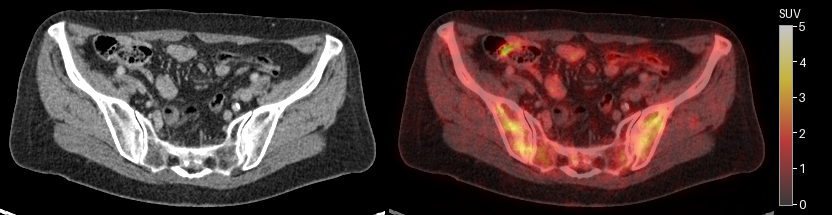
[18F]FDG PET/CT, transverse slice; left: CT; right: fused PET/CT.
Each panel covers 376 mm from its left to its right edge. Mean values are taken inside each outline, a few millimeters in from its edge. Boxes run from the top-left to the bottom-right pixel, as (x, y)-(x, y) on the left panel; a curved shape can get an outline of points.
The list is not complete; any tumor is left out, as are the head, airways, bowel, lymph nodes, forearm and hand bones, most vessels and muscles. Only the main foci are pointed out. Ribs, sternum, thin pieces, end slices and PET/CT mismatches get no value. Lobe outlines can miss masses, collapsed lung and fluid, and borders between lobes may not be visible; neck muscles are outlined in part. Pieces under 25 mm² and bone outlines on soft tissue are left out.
The slice passes through the pelvis.
Outlined structures:
- Left iliac artery: (251, 72)-(257, 80)
- Right iliac artery: (117, 68)-(123, 73)
- Left iliac vein: (238, 88)-(251, 100)
- Right iliac vein: (137, 83)-(145, 93)
- Left deep back muscles: (203, 175)-(223, 185)
- Right deep back muscles: (155, 169)-(183, 182)
- Left gluteus maximus: outline (314, 134) (324, 140) (316, 153) (285, 163) (256, 179) (240, 182) (243, 175) (259, 168) (269, 155); SUVmean 0.6
- Right gluteus maximus: outline (55, 123) (66, 124) (99, 141) (115, 154) (137, 164) (150, 175) (150, 179) (135, 179) (64, 147) (52, 134); SUVmean 0.6
- Left gluteus medius: outline (335, 66) (344, 71) (345, 83) (344, 94) (331, 119) (271, 147) (278, 124) (292, 106) (316, 94) (328, 82); SUVmean 0.9
- Right gluteus medius: outline (43, 63) (67, 91) (82, 98) (99, 114) (110, 132) (110, 139) (101, 139) (71, 120) (49, 113) (41, 100) (37, 82) (38, 66); SUVmean 0.8
- Left gluteus minimus: (320, 77)-(325, 87)
- Right gluteus minimus: outline (51, 44) (54, 44) (59, 54) (66, 76) (83, 94) (66, 87) (55, 73)
- Left iliopsoas: outline (317, 52) (319, 60) (313, 76) (287, 96) (263, 103) (251, 90) (252, 81) (261, 75) (270, 78) (271, 86) (291, 77); SUVmean 0.9
- Right iliopsoas: (74, 55)-(134, 99); SUVmean 0.8
- Left ilium: outline (326, 35) (340, 41) (339, 53) (327, 61) (316, 85) (280, 112) (259, 162) (243, 170) (241, 132) (248, 122) (249, 112) (284, 100) (302, 88) (317, 71); SUVmean 2.4
- Right ilium: outline (60, 21) (63, 21) (66, 43) (80, 76) (101, 94) (122, 100) (133, 109) (142, 131) (142, 150) (134, 162) (118, 150) (97, 101) (67, 74) (60, 46) (49, 34) (52, 24); SUVmean 2.3
- Sacrum: (137, 115)-(247, 177); SUVmean 1.8